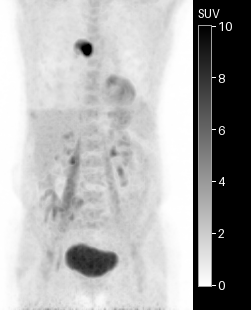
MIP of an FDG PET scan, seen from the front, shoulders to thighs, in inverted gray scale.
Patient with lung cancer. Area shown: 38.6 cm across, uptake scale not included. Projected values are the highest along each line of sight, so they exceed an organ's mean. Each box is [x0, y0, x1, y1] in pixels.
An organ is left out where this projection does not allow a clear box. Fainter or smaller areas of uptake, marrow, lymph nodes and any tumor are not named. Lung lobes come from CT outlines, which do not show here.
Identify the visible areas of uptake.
Visible uptake, head to foot:
Heart: [70, 66, 137, 111]; peak SUV 5.2 in this picture
Liver: [31, 107, 106, 183]; projected value about SUV 2.2
Left kidney: [99, 122, 136, 168]; peak SUV 5.6 in this picture
Right kidney: [46, 125, 83, 183]; peak SUV 4.9 in this picture
Urinary bladder: [63, 242, 120, 283]; peak SUV 8.9 in this picture
A focus of increased uptake lies in the chest, near the midline, at [73, 38, 94, 58]; peak above SUV 10, the top of the scale. Increased uptake over the right iliopsoas covers [61, 177, 75, 213] (peak SUV 5.3 in this picture).
Further increased uptake at [52, 206, 64, 217], [71, 197, 83, 207], [117, 167, 123, 177] and [68, 213, 73, 220] (brightest of these: peak SUV 5.2 in this picture) lies outside the named organs, though on this projection it may overlap them. There is also increased uptake at [68, 155, 75, 164] on this projection (peak SUV 6.9 in this picture).